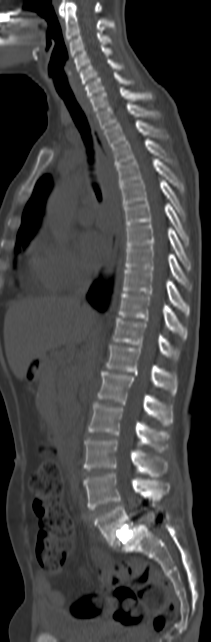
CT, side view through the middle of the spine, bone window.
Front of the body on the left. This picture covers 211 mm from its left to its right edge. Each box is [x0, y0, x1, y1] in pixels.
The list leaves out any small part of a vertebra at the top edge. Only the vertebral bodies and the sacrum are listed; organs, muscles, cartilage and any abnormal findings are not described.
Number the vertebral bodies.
[{"structure": "C1", "location": "[59, 3, 63, 17] (front arch)"}, {"structure": "C2", "location": "[64, 3, 78, 38] (body and dens)"}, {"structure": "C3", "location": "[70, 39, 83, 50]"}, {"structure": "C4", "location": "[75, 55, 88, 65]"}, {"structure": "C5", "location": "[80, 68, 94, 80]"}, {"structure": "C6", "location": "[86, 81, 101, 93]"}, {"structure": "C7", "location": "[93, 96, 107, 107]"}, {"structure": "T1", "location": "[99, 111, 113, 125]"}, {"structure": "T2", "location": "[105, 128, 122, 143]"}, {"structure": "T3", "location": "[114, 145, 130, 161]"}, {"structure": "T4", "location": "[118, 165, 139, 181]"}, {"structure": "T5", "location": "[121, 183, 147, 202]"}, {"structure": "T6", "location": "[126, 204, 150, 221]"}, {"structure": "T7", "location": "[128, 225, 152, 243]"}, {"structure": "T8", "location": "[126, 249, 152, 266]"}, {"structure": "T9", "location": "[123, 270, 150, 290]"}, {"structure": "T10", "location": "[120, 295, 147, 317]"}, {"structure": "T11", "location": "[114, 321, 143, 344]"}, {"structure": "T12", "location": "[108, 345, 139, 371]"}, {"structure": "L1", "location": "[99, 374, 131, 401]"}, {"structure": "L2", "location": "[90, 405, 120, 433]"}, {"structure": "L3", "location": "[85, 441, 116, 467]"}, {"structure": "L4", "location": "[84, 474, 119, 506]"}, {"structure": "L5", "location": "[97, 507, 127, 539]"}, {"structure": "sacrum and coccyx", "location": "[121, 522, 197, 632]"}]